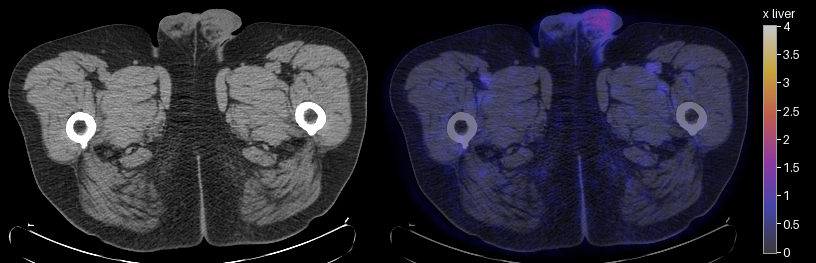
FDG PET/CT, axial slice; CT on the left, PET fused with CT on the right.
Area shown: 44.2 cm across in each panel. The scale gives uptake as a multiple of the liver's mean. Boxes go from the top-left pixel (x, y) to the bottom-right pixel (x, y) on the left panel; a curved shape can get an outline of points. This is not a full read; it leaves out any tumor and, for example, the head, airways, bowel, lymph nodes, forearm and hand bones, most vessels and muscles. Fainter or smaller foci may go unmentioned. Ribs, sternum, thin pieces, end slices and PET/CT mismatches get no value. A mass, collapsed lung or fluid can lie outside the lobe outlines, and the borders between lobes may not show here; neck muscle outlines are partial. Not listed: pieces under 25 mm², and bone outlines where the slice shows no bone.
Level of the upper thighs, below the pelvic bones.
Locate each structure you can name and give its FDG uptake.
Left gluteus maximus (244, 148) to (315, 219): about 0.2 x liver. Right gluteus maximus, (82, 158) to (158, 229), about 0.2 x liver. Left femur (295, 102) to (325, 135): about 0.2 x liver. Right femur (66, 112) to (96, 147): about 0.2 x liver.